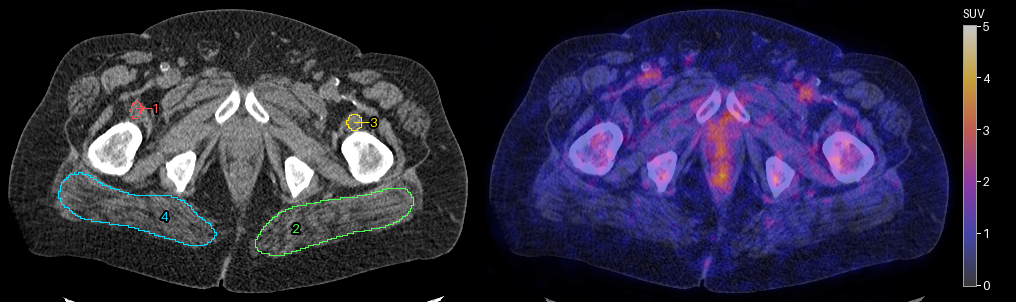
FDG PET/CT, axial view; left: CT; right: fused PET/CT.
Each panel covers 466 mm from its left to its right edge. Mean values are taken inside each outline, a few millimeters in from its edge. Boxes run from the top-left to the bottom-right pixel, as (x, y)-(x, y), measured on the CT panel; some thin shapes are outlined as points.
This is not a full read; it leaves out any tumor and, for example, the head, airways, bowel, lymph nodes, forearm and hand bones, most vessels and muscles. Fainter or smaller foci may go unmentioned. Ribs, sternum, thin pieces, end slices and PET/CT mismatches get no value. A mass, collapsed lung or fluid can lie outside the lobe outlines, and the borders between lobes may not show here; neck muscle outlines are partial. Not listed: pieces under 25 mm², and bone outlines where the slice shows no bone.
The slice passes through the pelvis.
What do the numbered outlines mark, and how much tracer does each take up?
1: right iliopsoas
2: left gluteus maximus, SUVmean 0.8
3: left iliopsoas
4: right gluteus maximus, SUVmean 0.8
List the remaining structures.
Left ischium: (285, 157)-(313, 198); SUVmean 1.6
Left pubic bone: (245, 91)-(268, 124); SUVmean 1.8
Right ischium: (166, 151)-(196, 191); SUVmean 1.7
Right pubic body: (215, 91)-(239, 124); SUVmean 1.4
Left femur: (341, 132)-(393, 182); SUVmean 1.7
Right femur: (88, 122)-(141, 174); SUVmean 1.5